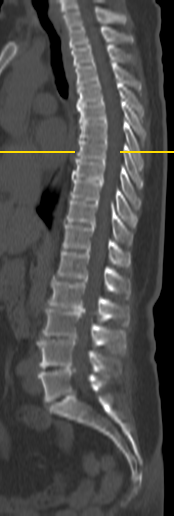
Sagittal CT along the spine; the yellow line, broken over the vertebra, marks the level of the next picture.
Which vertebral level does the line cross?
The line crosses the T8 vertebral body.
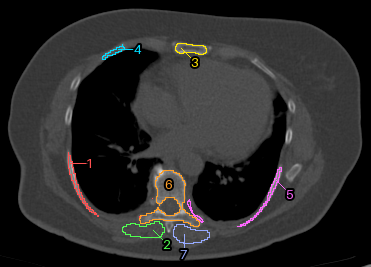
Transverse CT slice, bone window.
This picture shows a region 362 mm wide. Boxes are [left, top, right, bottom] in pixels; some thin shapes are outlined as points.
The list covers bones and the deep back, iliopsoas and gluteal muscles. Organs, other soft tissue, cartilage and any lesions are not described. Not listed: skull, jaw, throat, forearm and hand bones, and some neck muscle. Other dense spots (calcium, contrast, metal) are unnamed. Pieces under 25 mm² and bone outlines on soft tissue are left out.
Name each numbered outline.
1: right 8th rib
2: right deep back muscles
3: sternum
4: right 5th rib
5: left 8th rib
6: T8 vertebra
7: left deep back muscles
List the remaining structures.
Part of T7: [165, 221, 173, 231]
Left 5th rib: [252, 60, 275, 79]
Left 6th rib: [288, 100, 295, 112]
Left 7th rib: [285, 129, 292, 143]
Right 6th rib: [69, 75, 79, 89]
Right 7th rib: [65, 106, 72, 125]
Left scapula: [286, 164, 301, 180]